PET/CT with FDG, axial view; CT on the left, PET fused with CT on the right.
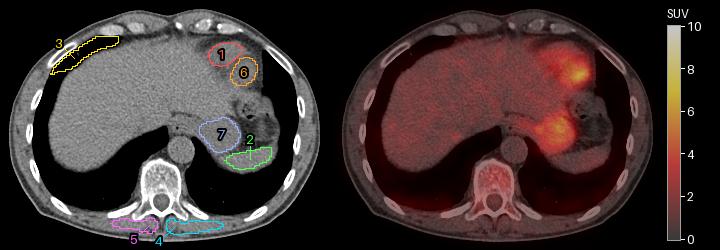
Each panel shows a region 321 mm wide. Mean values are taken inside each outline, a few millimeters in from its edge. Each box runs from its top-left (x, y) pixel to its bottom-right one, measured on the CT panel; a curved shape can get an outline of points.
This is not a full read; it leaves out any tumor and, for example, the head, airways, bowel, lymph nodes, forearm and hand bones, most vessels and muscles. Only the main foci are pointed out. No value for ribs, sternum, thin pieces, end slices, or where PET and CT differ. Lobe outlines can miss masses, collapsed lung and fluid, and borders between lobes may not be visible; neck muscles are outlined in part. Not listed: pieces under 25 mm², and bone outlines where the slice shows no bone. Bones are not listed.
Lower chest and upper abdomen.
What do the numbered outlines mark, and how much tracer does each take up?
1: right ventricle, SUVmean 3.0, well above the liver
2: spleen, SUVmean 1.0, below the liver
3: right middle lobe
4: left deep back muscles, SUVmean 0.8
5: right deep back muscles, SUVmean 0.8
6: myocardium, peak SUV 6.4 in this picture
7: stomach, SUVmean 4.5, well above the liver
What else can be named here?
Liver: (50, 43) to (228, 166); SUVmean 1.5
Left lower lobe: outline (267, 84) (292, 84) (294, 87) (297, 125) (288, 172) (279, 188) (262, 205) (243, 213) (210, 213) (195, 202) (187, 186) (186, 172) (196, 154) (192, 140) (200, 141) (212, 159) (230, 172) (243, 175) (268, 166) (278, 152) (281, 126) (272, 101) (263, 94); SUVmean 0.6, well below the liver
Right lower lobe: outline (66, 70) (46, 121) (49, 151) (62, 167) (73, 172) (98, 169) (130, 141) (166, 127) (168, 140) (165, 145) (140, 163) (128, 199) (114, 208) (87, 209) (62, 202) (47, 188) (36, 165) (33, 152) (36, 109) (50, 75); SUVmean 0.5, well below the liver
Left upper lobe: (263, 52) to (292, 85)
Aorta: (167, 137) to (194, 163); SUVmean 0.9, below the liver
Inferior vena cava: (136, 115) to (155, 128)